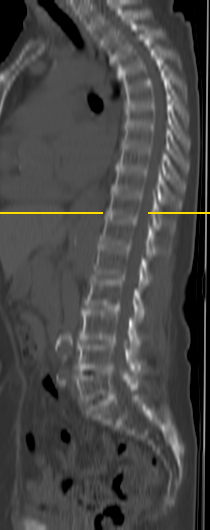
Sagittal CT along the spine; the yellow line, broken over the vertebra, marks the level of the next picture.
The slice is at T11.
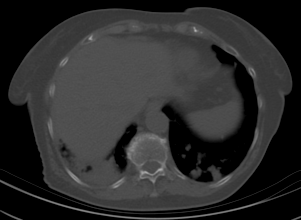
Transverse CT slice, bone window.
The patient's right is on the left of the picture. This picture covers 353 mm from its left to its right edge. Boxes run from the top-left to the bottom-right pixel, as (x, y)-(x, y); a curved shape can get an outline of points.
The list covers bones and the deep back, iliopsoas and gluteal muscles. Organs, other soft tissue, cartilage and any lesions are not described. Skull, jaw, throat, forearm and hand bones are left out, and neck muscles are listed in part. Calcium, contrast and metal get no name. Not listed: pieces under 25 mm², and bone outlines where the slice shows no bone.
| Structure | Location |
|---|---|
| T11 vertebra | (129, 134)-(174, 182) |
| left 6th rib | (225, 46)-(238, 56) |
| left 7th rib | (249, 68)-(255, 77) |
| left 8th rib | (257, 97)-(261, 107) |
| left 9th rib | (251, 129)-(258, 148) |
| left 10th rib | (210, 175)-(231, 187) |
| left 11th rib | (176, 171)-(186, 178) |
| right 6th rib | (82, 36)-(93, 43) |
| right 7th rib | (60, 57)-(67, 66) |
| right 8th rib | (50, 84)-(53, 96) |
| right 9th rib | (48, 119)-(52, 137) |
| right 10th rib | (66, 169)-(83, 184) |
| right 11th rib | (111, 177)-(125, 187) |
| left deep back muscles | (158, 179)-(201, 195) |
| right deep back muscles | (108, 182)-(149, 197) |